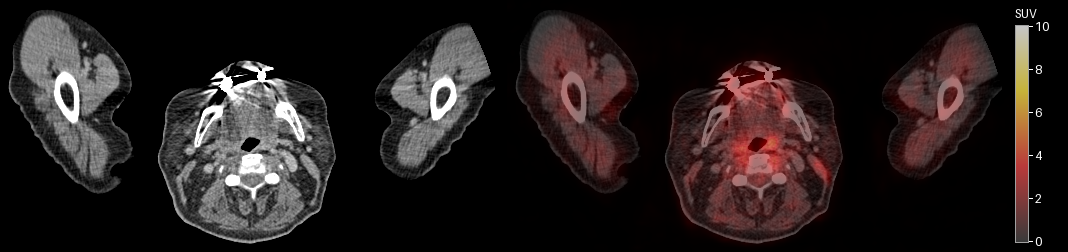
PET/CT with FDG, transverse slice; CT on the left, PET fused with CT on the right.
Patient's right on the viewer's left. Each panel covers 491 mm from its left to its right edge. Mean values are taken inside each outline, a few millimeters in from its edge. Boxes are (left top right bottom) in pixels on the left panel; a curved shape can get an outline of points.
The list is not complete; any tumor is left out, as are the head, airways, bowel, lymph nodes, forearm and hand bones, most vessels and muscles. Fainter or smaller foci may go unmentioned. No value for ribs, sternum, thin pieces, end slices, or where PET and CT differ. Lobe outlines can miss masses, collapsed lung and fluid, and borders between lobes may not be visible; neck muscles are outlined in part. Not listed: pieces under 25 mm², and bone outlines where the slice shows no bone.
Level of the upper cervical spine.
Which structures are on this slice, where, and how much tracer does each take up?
Structures:
- Left humerus: (430 75 456 120); SUVmean about 1.5
- Right humerus: (54 70 78 123); SUVmean about 1.1
- Cervical vertebrae (parts of two levels): (243 154 261 166) and (257 167 264 172) and (240 168 247 172) and (265 173 279 183) and (225 174 239 184) and (249 185 261 198)
Focal uptake at the level of the upper neck, left of the midline, next to the spine, at (255 136 272 168): peak SUV 4.5 in this picture. A focus of increased uptake lies at the level of the upper neck, right of the midline, next to the spine, at (228 140 242 165); peak SUV 4.0 in this picture.